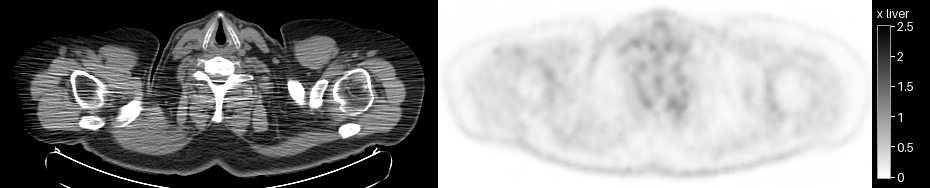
PET/CT with FDG, transverse slice; CT on the left, PET in inverted gray scale on the right.
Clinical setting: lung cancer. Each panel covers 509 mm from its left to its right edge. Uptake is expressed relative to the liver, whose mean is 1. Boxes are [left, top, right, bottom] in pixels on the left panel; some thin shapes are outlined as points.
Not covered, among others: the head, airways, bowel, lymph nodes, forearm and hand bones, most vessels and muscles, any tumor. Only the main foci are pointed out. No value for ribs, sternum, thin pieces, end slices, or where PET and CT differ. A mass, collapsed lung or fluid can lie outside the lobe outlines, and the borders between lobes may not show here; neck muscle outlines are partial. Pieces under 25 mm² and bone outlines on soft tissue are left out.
Lower neck.
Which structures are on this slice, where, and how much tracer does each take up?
Left deep back muscles (part) [226, 90, 248, 127]: mean uptake 0.8 times the liver's. Right deep back muscles (part) [189, 89, 212, 121]: mean uptake 0.5 times the liver's. Left clavicle: [288, 81, 303, 102]. The right clavicle is at [117, 100, 140, 125]. Left humerus, [333, 69, 373, 115], mean uptake 0.2 times the liver's. Right humerus [71, 70, 106, 112]: mean uptake 0.2 times the liver's. Left scapula [309, 80, 326, 110] and [339, 123, 359, 137]: mean uptake 0.2 times the liver's. Right scapula [80, 113, 103, 129]: mean uptake 0.2 times the liver's. Cervical vertebrae (parts of two levels) at [196, 57, 240, 73] and [223, 68, 233, 74] and outline 198,71 206,75 215,86 224,84 231,75 252,77 226,90 221,101 220,121 212,119 216,111 216,97 206,80 194,77.